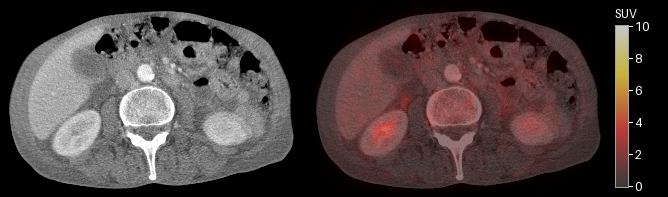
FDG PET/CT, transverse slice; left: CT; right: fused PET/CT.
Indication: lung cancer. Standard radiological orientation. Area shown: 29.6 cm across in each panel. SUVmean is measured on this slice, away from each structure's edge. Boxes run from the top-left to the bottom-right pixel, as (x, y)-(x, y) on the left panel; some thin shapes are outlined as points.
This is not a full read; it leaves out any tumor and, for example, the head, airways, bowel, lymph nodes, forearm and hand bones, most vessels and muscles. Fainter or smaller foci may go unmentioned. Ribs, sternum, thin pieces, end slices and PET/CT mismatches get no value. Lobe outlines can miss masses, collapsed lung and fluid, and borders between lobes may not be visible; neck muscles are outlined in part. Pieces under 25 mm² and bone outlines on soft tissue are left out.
Abdominal level.
| Structure | Location | Uptake |
|---|---|---|
| gallbladder | (71, 45)-(105, 81) | SUVmean 1.0, below the liver |
| left kidney | (203, 114)-(245, 144) | SUVmean 1.7, above the liver |
| right kidney | (54, 110)-(101, 155) | SUVmean 2.2, above the liver |
| liver | (28, 28)-(102, 138) | SUVmean 1.3 |
| aorta | (137, 63)-(153, 81) | SUVmean 1.5, above the liver |
| inferior vena cava | (115, 70)-(133, 87) | SUVmean 1.1, below the liver |
| left deep back muscles | (159, 141)-(218, 182) | SUVmean 0.6 |
| right deep back muscles | (86, 149)-(146, 184) | SUVmean 0.5 |
| left psoas | (175, 90)-(191, 126) | SUVmean 0.8 |
| right psoas | (102, 100)-(116, 135) | SUVmean 0.6 |
| vertebra | (119, 87)-(174, 126) and outline (165, 133) (164, 143) (154, 151) (154, 178) (151, 179) (145, 151) (132, 144) (128, 134) (150, 142) (155, 136) | SUVmean 1.7 |
Increased uptake in or close to the right kidney lies at (74, 127)-(81, 131); peak SUV 4.5 in this picture.